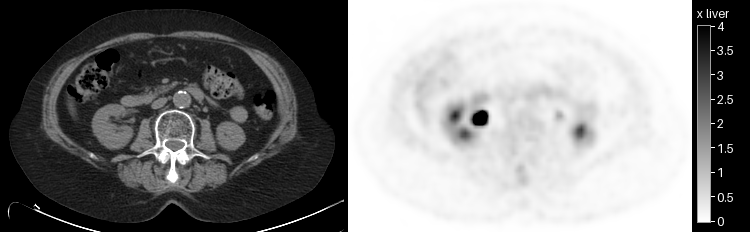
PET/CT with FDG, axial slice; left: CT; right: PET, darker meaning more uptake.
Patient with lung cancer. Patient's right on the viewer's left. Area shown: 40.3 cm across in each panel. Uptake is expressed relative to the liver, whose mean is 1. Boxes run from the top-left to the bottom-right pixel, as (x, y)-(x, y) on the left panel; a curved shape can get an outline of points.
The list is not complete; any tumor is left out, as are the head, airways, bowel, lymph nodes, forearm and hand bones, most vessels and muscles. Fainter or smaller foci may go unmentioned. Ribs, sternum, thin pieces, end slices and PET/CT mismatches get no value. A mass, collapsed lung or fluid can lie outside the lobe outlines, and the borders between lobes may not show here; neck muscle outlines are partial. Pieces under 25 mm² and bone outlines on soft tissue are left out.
Abdominal level.
| Structure | Location | Uptake |
|---|---|---|
| left kidney | (216, 122)-(244, 150) | about 1.4 x liver |
| right kidney | (92, 104)-(133, 149) | about 1.7 x liver |
| liver | (66, 99)-(77, 118) | - |
| pancreas | (143, 86)-(163, 100) | - |
| aorta | (172, 91)-(191, 108) | about 0.8 x liver |
| IVC | (152, 97)-(166, 108) | - |
| left paraspinal muscles | (179, 160)-(224, 192) | about 0.3 x liver |
| right paraspinal muscles | (120, 159)-(166, 191) | about 0.4 x liver |
| left psoas muscle | (198, 121)-(214, 150) | about 0.4 x liver |
| right psoas muscle | (133, 120)-(150, 150) | about 0.5 x liver |
| vertebrae (parts of two levels) | outline (173, 110) (183, 112) (190, 118) (193, 125) (192, 145) (208, 158) (194, 155) (187, 160) (178, 153) (174, 160) (174, 175) (170, 179) (169, 152) (159, 159) (153, 153) (138, 156) (156, 145) (156, 121) (161, 114) and (162, 154)-(168, 162) and (177, 154)-(184, 163) | about 0.7 x liver |
Increased uptake in or close to the left kidney lies at (227, 125)-(236, 137); up to 3.1 x liver. On PET there is increased uptake at (101, 109)-(112, 122), (111, 129)-(121, 139) and (123, 110)-(140, 125), in or next to the right kidney (brightest of these: peak above the display maximum of 4 x liver).